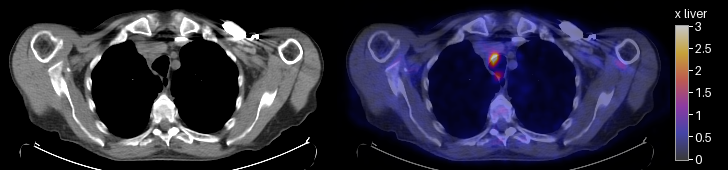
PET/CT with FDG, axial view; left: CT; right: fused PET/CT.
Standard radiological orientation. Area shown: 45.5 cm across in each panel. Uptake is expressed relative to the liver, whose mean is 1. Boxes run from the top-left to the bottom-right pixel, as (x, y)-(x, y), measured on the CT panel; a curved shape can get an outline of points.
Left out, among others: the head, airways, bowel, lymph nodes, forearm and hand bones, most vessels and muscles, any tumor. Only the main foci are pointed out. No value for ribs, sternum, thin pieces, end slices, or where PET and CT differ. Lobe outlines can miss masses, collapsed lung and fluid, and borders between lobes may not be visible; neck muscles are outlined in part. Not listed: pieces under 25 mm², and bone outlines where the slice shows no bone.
The slice passes through the chest.
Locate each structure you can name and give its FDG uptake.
Anatomy and uptake:
- Left lower lobe: (175, 98)-(234, 132); mean uptake 0.2 times the liver's
- Right lower lobe: (107, 114)-(149, 137)
- Left upper lobe: (172, 40)-(237, 102); mean uptake 0.2 times the liver's
- Right upper lobe: (91, 41)-(162, 125); mean uptake 0.2 times the liver's
- Left deep back muscles: (171, 139)-(188, 149)
- Right deep back muscles: (146, 137)-(164, 149)
- Left clavicle: (179, 17)-(201, 35); mean uptake 0.4 times the liver's
- Right clavicle: (124, 18)-(150, 34); mean uptake 0.5 times the liver's
- Left humerus: (278, 38)-(301, 64); mean uptake 0.3 times the liver's
- Right humerus: (31, 30)-(62, 62); mean uptake 0.3 times the liver's
- Left scapula: outline (274, 90) (276, 91) (271, 102) (260, 108) (257, 118) (246, 134) (238, 140) (228, 143) (229, 139) (240, 135) (251, 125) (265, 91) (271, 92)
- Right scapula: outline (60, 61) (62, 61) (62, 75) (75, 116) (92, 135) (100, 137) (102, 144) (88, 136) (74, 118) (71, 104) (65, 93) (59, 94) (56, 91) (48, 69)
- Sternum: (176, 15)-(180, 23)
- Vertebrae (parts of three levels): (154, 96)-(173, 107) and (153, 107)-(174, 122) and (153, 129)-(178, 144) and (178, 134)-(191, 142) and (140, 139)-(150, 145); mean uptake 0.7 times the liver's
- Right ribs: (111, 37)-(124, 45) and (90, 56)-(99, 68) and (87, 79)-(91, 89) and (89, 100)-(94, 110) and (97, 122)-(106, 133) and (123, 128)-(151, 144)
- Left ribs: (203, 30)-(216, 41) and (226, 51)-(235, 61) and (238, 76)-(241, 85) and (236, 98)-(240, 109) and (175, 109)-(178, 117) and (225, 119)-(233, 129) and outline (179, 125) (184, 129) (197, 134) (207, 134) (215, 140) (205, 141) (193, 138)
A focus of increased uptake lies in the chest, near the midline, at (152, 52)-(162, 66); peak over 3 x liver, where the scale ends. There is a focus of increased uptake in the chest, near the midline, next to the right upper lobe (peak uptake 1.7 times the liver's mean), at (158, 72)-(163, 77).